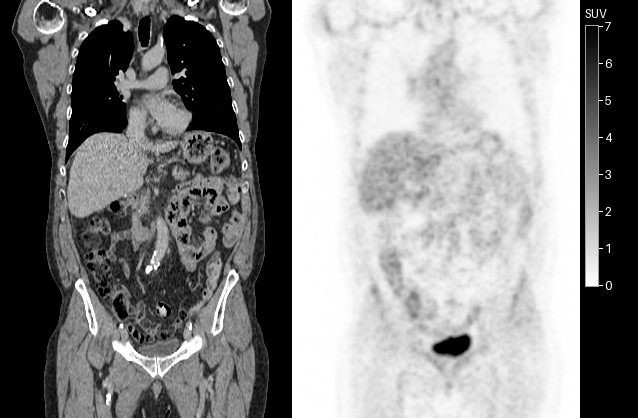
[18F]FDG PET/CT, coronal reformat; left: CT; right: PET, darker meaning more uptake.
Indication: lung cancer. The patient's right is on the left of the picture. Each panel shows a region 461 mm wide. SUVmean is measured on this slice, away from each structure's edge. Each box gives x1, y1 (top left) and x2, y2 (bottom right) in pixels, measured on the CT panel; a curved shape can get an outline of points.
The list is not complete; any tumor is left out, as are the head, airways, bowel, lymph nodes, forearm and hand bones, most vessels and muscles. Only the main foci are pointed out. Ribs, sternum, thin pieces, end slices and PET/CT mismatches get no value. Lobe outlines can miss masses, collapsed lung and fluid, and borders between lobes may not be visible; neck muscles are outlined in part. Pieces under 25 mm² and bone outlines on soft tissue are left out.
The plane lies in the middle of the trunk.
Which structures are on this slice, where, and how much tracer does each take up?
[{"structure": "bladder", "location": "x1=139 y1=337 x2=178 y2=355", "uptake": "peak above the display maximum of SUV 7"}, {"structure": "liver", "location": "x1=67 y1=133 x2=177 y2=216", "uptake": "mean SUV 2.2"}, {"structure": "lower lobe of the left lung", "location": "x1=187 y1=90 x2=239 y2=147", "uptake": "mean SUV 0.3"}, {"structure": "lower lobe of the right lung", "location": "x1=66 y1=105 x2=126 y2=160", "uptake": "mean SUV 0.3"}, {"structure": "middle lobe of the right lung", "location": "x1=71 y1=90 x2=124 y2=111", "uptake": "mean SUV 0.4"}, {"structure": "upper lobe of the left lung", "location": "x1=164 y1=17 x2=228 y2=117", "uptake": "mean SUV 0.4"}, {"structure": "upper lobe of the right lung", "location": "x1=71 y1=21 x2=133 y2=102", "uptake": "mean SUV 0.4"}, {"structure": "pancreas", "location": "x1=134 y1=193 x2=148 y2=215 and x1=175 y1=169 x2=189 y2=181", "uptake": "mean SUV 2.1"}, {"structure": "stomach with its contents", "location": "x1=179 y1=131 x2=213 y2=164", "uptake": "mean SUV 1.5"}, {"structure": "right lobe of the thyroid", "location": "x1=134 y1=6 x2=137 y2=12"}, {"structure": "heart muscle", "location": "outline 176,103 182,103 187,107 192,114 192,121 180,134 165,134 160,130 160,126 172,129 180,126 184,119 184,114 176,106", "uptake": "mean SUV 1.3"}, {"structure": "left atrium", "location": "x1=143 y1=96 x2=174 y2=123", "uptake": "mean SUV 1.5"}, {"structure": "right atrium", "location": "x1=128 y1=107 x2=150 y2=128", "uptake": "mean SUV 1.4"}, {"structure": "left ventricle", "location": "x1=160 y1=107 x2=183 y2=128", "uptake": "mean SUV 1.4"}, {"structure": "aorta", "location": "x1=151 y1=216 x2=167 y2=263 and x1=141 y1=47 x2=164 y2=70", "uptake": "mean SUV 1.7"}, {"structure": "left external iliac artery", "location": "x1=186 y1=321 x2=191 y2=329"}, {"structure": "right common iliac artery", "location": "x1=146 y1=266 x2=152 y2=273"}, {"structure": "right external iliac or femoral artery", "location": "x1=118 y1=324 x2=121 y2=331"}, {"structure": "left external iliac or femoral vein", "location": "x1=183 y1=328 x2=191 y2=338"}, {"structure": "right external iliac or femoral vein", "location": "x1=120 y1=330 x2=127 y2=340"}, {"structure": "IVC", "location": "x1=126 y1=124 x2=144 y2=140", "uptake": "mean SUV 1.4"}, {"structure": "portal or splenic vein", "location": "x1=172 y1=171 x2=176 y2=177"}, {"structure": "pulmonary artery", "location": "x1=122 y1=67 x2=166 y2=89", "uptake": "mean SUV 1.7"}, {"structure": "left gluteus medius", "location": "x1=232 y1=287 x2=247 y2=336", "uptake": "mean SUV 1.2"}, {"structure": "right gluteus medius", "location": "x1=67 y1=307 x2=73 y2=327"}, {"structure": "left gluteus minimus", "location": "x1=224 y1=296 x2=234 y2=340", "uptake": "mean SUV 1.4"}, {"structure": "right gluteus minimus", "location": "x1=75 y1=294 x2=84 y2=333", "uptake": "mean SUV 1.1"}, {"structure": "left iliopsoas muscle", "location": "outline 224,279 222,295 214,307 209,328 211,346 220,351 217,363 211,366 207,363 204,355 206,348 204,341 200,334 193,329 193,324 197,313 211,299", "uptake": "mean SUV 1.0"}, {"structure": "right iliopsoas muscle", "location": "x1=88 y1=292 x2=117 y2=368", "uptake": "mean SUV 1.1"}, {"structure": "left pelvic bone", "location": "outline 195,336 200,337 199,348 187,357 179,359 167,369 163,376 160,376 158,374 157,358 172,354 178,350 184,341 189,341", "uptake": "mean SUV 1.9"}, {"structure": "left iliac bone", "location": "outline 230,270 234,270 237,274 237,280 225,296 221,329 214,335 212,333 214,315", "uptake": "mean SUV 1.8"}, {"structure": "right pubis", "location": "outline 114,341 121,345 128,341 134,351 142,356 153,358 156,371 154,376 151,376 143,366 131,359 126,359 119,351 115,350", "uptake": "mean SUV 2.0"}, {"structure": "right iliac bone", "location": "outline 77,279 82,279 91,304 96,322 96,333 94,335 89,329 84,300 80,292 75,288", "uptake": "mean SUV 1.9"}, {"structure": "left clavicle", "location": "x1=188 y1=0 x2=197 y2=5"}, {"structure": "right clavicle", "location": "x1=85 y1=7 x2=95 y2=16"}, {"structure": "left humerus", "location": "x1=220 y1=0 x2=247 y2=14", "uptake": "mean SUV 0.3"}, {"structure": "right humerus", "location": "x1=33 y1=0 x2=63 y2=33", "uptake": "mean SUV 0.5"}, {"structure": "right ribs", "location": "x1=95 y1=21 x2=106 y2=25 and x1=78 y1=32 x2=86 y2=38 and x1=71 y1=49 x2=77 y2=57 and x1=69 y1=66 x2=73 y2=74 and x1=67 y1=84 x2=70 y2=93 and x1=67 y1=107 x2=70 y2=119 and x1=63 y1=137 x2=67 y2=147 and x1=60 y1=167 x2=64 y2=175 and x1=59 y1=189 x2=64 y2=200"}, {"structure": "left ribs", "location": "x1=184 y1=17 x2=196 y2=21 and x1=206 y1=24 x2=213 y2=31 and x1=216 y1=39 x2=222 y2=46 and x1=222 y1=58 x2=227 y2=65 and x1=228 y1=77 x2=232 y2=87 and x1=232 y1=101 x2=237 y2=113 and x1=239 y1=131 x2=243 y2=141 and x1=242 y1=161 x2=246 y2=170 and x1=244 y1=182 x2=247 y2=190"}]